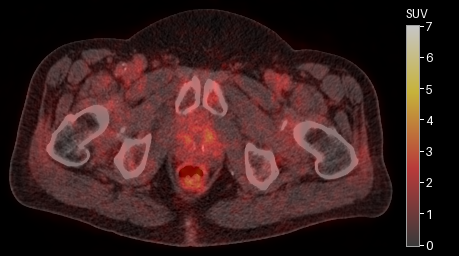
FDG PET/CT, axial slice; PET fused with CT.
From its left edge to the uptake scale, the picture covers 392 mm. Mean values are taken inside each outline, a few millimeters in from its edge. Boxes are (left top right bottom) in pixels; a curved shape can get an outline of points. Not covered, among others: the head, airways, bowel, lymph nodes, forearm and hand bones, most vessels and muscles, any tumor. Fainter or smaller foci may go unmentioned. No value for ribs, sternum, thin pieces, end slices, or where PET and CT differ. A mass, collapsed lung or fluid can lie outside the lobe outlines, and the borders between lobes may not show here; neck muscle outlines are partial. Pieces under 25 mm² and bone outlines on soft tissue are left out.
Pelvic level.
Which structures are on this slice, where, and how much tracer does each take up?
Right femoral artery: (116 63 126 74). The left femoral vein is at (268 75 277 86). Right femoral vein: (127 64 140 77). Left gluteus maximus (210 175 367 226): SUVmean about 0.6. The right gluteus maximus is at (34 163 167 225), SUVmean about 0.6. The left iliopsoas is at (293 86 326 115), SUVmean about 0.8. Right iliopsoas, (82 73 115 94), SUVmean about 1.1. The left ischium is at (245 143 278 189), SUVmean about 1.0. Left hip bone (202 78 226 117): SUVmean about 1.8. The right ischium is at (114 133 150 179), SUVmean about 1.2. Right pubic body (175 76 200 115): SUVmean about 1.2. Left femur, (292 119 357 178) and (280 119 288 130), SUVmean about 0.5. The right femur is at (47 103 110 166), SUVmean about 0.6.